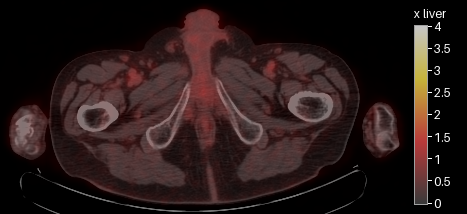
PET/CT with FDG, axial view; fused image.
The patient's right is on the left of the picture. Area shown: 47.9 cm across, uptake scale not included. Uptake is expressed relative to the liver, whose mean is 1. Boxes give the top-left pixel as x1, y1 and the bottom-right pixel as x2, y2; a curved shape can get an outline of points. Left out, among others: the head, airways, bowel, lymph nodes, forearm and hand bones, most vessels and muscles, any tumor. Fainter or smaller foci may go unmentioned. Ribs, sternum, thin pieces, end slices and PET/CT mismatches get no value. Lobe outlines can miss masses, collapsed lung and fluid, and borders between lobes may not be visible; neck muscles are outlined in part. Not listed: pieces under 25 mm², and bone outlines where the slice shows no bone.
The slice passes through the pelvis.
Anatomy and uptake:
- Left gluteus maximus: x1=239 y1=136 x2=313 y2=180; mean uptake 0.3 times the liver's
- Right gluteus maximus: x1=93 y1=144 x2=182 y2=184; mean uptake 0.3 times the liver's
- Left iliopsoas: x1=283 y1=80 x2=299 y2=94
- Right iliopsoas: x1=106 y1=88 x2=121 y2=103
- Left inferior pubic (ischiopubic) ramus and ischium: outline 215,78 221,82 238,111 261,125 262,134 255,143 245,143 235,131 216,89; mean uptake 0.2 times the liver's
- Right inferior pubic (ischiopubic) ramus and ischium: outline 188,83 189,95 171,140 166,146 154,149 146,136 148,128 171,114; mean uptake 0.2 times the liver's
- Left femur: x1=288 y1=91 x2=333 y2=122; mean uptake 0.2 times the liver's
- Right femur: x1=77 y1=101 x2=118 y2=132; mean uptake 0.2 times the liver's